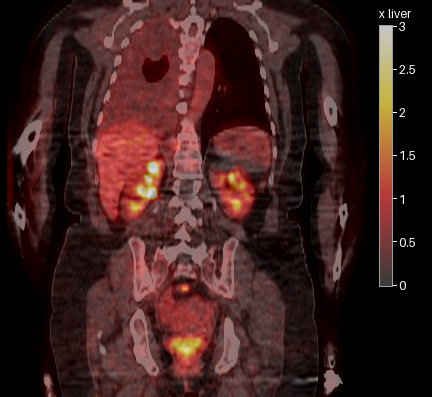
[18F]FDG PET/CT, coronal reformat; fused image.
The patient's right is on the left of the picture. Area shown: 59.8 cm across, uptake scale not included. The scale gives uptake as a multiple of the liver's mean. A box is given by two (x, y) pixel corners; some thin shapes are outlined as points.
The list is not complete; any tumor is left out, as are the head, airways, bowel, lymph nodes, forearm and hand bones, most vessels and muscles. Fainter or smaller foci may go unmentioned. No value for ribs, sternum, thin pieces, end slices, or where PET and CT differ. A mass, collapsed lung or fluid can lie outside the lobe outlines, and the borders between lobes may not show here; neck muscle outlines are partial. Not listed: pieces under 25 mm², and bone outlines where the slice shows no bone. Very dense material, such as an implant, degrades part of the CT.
The plane lies in the back part of the trunk.
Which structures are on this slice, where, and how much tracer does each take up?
[{"structure": "left kidney", "location": "(210, 166)-(253, 218)", "uptake": "mean uptake 1.2 times the liver's"}, {"structure": "right kidney", "location": "(121, 159)-(164, 221)", "uptake": "mean uptake 1.7 times the liver's"}, {"structure": "liver", "location": "(97, 128)-(157, 218)", "uptake": "mean uptake on this slice 1.1 times the whole liver's mean"}, {"structure": "left lower lobe", "location": "(201, 63)-(271, 155)", "uptake": "mean uptake 0.2 times the liver's"}, {"structure": "left upper lobe", "location": "(204, 19)-(259, 74)", "uptake": "mean uptake 0.2 times the liver's"}, {"structure": "right upper lobe", "location": "(156, 66)-(160, 71)"}, {"structure": "spleen", "location": "(214, 128)-(270, 171)", "uptake": "mean uptake 0.5 times the liver's"}, {"structure": "aorta", "location": "(190, 50)-(214, 121)", "uptake": "mean uptake 0.7 times the liver's"}, {"structure": "left deep back muscles", "location": "(194, 213)-(217, 237) and (197, 0)-(213, 18)", "uptake": "mean uptake 0.3 times the liver's"}, {"structure": "right deep back muscles", "location": "(149, 219)-(173, 246) and (173, 0)-(189, 18)", "uptake": "mean uptake 0.3 times the liver's"}, {"structure": "left gluteus maximus", "location": "(252, 275)-(283, 368) and (259, 372)-(270, 396)", "uptake": "mean uptake 0.2 times the liver's"}, {"structure": "right gluteus maximus", "location": "(86, 281)-(112, 340)", "uptake": "mean uptake 0.3 times the liver's"}, {"structure": "left gluteus medius", "location": "(235, 247)-(255, 305)", "uptake": "mean uptake 0.2 times the liver's"}, {"structure": "right gluteus medius", "location": "(108, 244)-(131, 305)", "uptake": "mean uptake 0.4 times the liver's"}, {"structure": "right psoas", "location": "(168, 175)-(169, 180)"}, {"structure": "left ilium", "location": "(215, 238)-(238, 296)", "uptake": "mean uptake 0.5 times the liver's"}, {"structure": "left hip bone", "location": "(215, 319)-(238, 374)", "uptake": "mean uptake 0.3 times the liver's"}, {"structure": "right hip bone", "location": "(130, 309)-(158, 374)", "uptake": "mean uptake 0.5 times the liver's"}, {"structure": "right ilium", "location": "(128, 238)-(152, 299)", "uptake": "mean uptake 0.6 times the liver's"}, {"structure": "sacrum", "location": "(151, 247)-(175, 290) and (192, 250)-(216, 290) and (174, 263)-(194, 277)", "uptake": "mean uptake 0.5 times the liver's"}, {"structure": "right femur", "location": "(100, 344)-(104, 355) and (97, 331)-(100, 337)"}, {"structure": "left humerus", "location": "(324, 97)-(336, 124)", "uptake": "mean uptake 0.2 times the liver's"}, {"structure": "right humerus", "location": "(15, 122)-(41, 152)", "uptake": "mean uptake 0.2 times the liver's"}, {"structure": "left scapula", "location": "outline (253, 3) (260, 3) (260, 8) (256, 9) (256, 15) (268, 28) (270, 40) (275, 41) (276, 49) (273, 52) (269, 49) (269, 38) (266, 28) (262, 27) (251, 12) (245, 12) (244, 8) (236, 8) (236, 6) (252, 6)"}, {"structure": "right scapula", "location": "outline (124, 0) (131, 0) (132, 3) (145, 3) (145, 5) (142, 8) (135, 8) (131, 15) (127, 15) (126, 18) (119, 22) (113, 31) (112, 46) (105, 46) (105, 38) (111, 37) (116, 22) (129, 12) (127, 6) (124, 5)"}, {"structure": "vertebrae (parts of 14 levels)", "location": "(190, 0)-(194, 2) and (191, 6)-(195, 15) and (212, 9)-(213, 15) and (185, 16)-(202, 24) and (179, 22)-(203, 40) and (179, 41)-(200, 55) and (180, 53)-(196, 68) and (185, 69)-(191, 71) and (179, 122)-(195, 140) and (175, 138)-(199, 155) and (173, 156)-(201, 177) and (172, 181)-(178, 193) and (193, 181)-(200, 193) and (168, 197)-(177, 205) and (194, 197)-(202, 208) and (177, 200)-(178, 205) and (191, 200)-(193, 205) and (213, 203)-(214, 208) and (155, 206)-(158, 208) and (175, 206)-(195, 227) and (199, 219)-(201, 224) and (175, 225)-(189, 240) and (167, 241)-(200, 252)", "uptake": "mean uptake 0.6 times the liver's"}, {"structure": "right ribs", "location": "(131, 22)-(140, 30) and (169, 22)-(178, 27) and (121, 41)-(127, 46) and (114, 56)-(120, 65) and (110, 72)-(115, 83) and (104, 91)-(109, 102) and (97, 113)-(101, 124) and (92, 141)-(96, 149) and (95, 175)-(97, 180)"}, {"structure": "left ribs", "location": "(205, 25)-(209, 30) and (250, 31)-(256, 40) and (255, 50)-(260, 58) and (261, 69)-(265, 77) and (264, 84)-(268, 96) and (265, 103)-(269, 115) and (271, 122)-(274, 133) and (273, 147)-(276, 158) and (269, 175)-(273, 183)"}]
Increased uptake in or close to the left kidney lies at (229, 175)-(233, 180), (235, 203)-(239, 205) and (240, 184)-(242, 187); brightest of these: peak uptake 2.7 times the liver's mean. Increased uptake in or close to the right kidney lies at (132, 203)-(136, 208), (137, 188)-(156, 199) and (145, 163)-(158, 183); highest among them: peak over 3 x liver, where the scale ends.
There is increased uptake at (176, 341)-(198, 355) (peak uptake 2.7 times the liver's mean).